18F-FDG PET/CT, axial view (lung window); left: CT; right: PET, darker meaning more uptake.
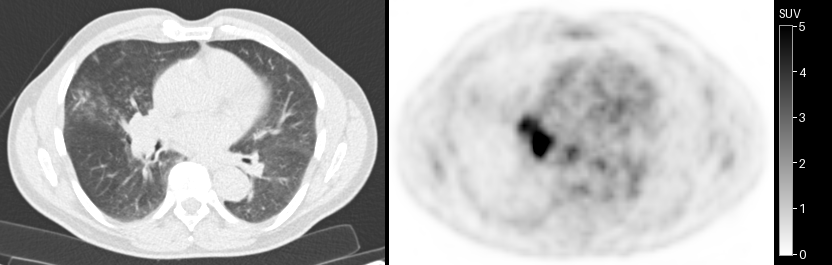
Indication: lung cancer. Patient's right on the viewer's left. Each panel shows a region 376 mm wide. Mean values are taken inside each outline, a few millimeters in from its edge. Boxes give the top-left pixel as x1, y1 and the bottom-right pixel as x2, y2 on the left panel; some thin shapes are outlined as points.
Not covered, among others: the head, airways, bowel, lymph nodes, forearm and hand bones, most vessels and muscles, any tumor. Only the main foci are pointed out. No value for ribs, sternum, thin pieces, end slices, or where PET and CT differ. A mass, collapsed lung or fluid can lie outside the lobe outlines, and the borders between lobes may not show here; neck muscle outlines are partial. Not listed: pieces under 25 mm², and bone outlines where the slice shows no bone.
Thoracic level.
Left lower lobe x1=224 y1=145 x2=311 y2=223: SUVmean 0.7. The right lower lobe is at x1=64 y1=128 x2=177 y2=221, SUVmean 0.7. Right middle lobe, x1=65 y1=62 x2=154 y2=143, SUVmean 0.6. Left upper lobe x1=207 y1=39 x2=317 y2=157: SUVmean 0.7. Right upper lobe, x1=80 y1=39 x2=199 y2=78 and x1=64 y1=124 x2=74 y2=135, SUVmean 0.5. The myocardium is at x1=229 y1=84 x2=260 y2=120. Left atrium, x1=175 y1=118 x2=229 y2=150, SUVmean 1.6. Right atrium, x1=153 y1=70 x2=174 y2=103, SUVmean 1.8. Right ventricle x1=193 y1=51 x2=249 y2=93: SUVmean 1.5. Aorta x1=170 y1=78 x2=209 y2=110 and x1=215 y1=167 x2=248 y2=200: SUVmean 1.6. Left deep back muscles, x1=195 y1=219 x2=239 y2=243, SUVmean 0.7. Right deep back muscles, x1=143 y1=219 x2=186 y2=244, SUVmean 0.7. Left scapula at outline 342,143 346,146 345,153 337,169 326,180 326,175 336,150. Right scapula, x1=38 y1=149 x2=56 y2=184, SUVmean 1.4. The sternum is at x1=171 y1=24 x2=213 y2=40. Vertebrae (parts of two levels): outline 183,162 200,165 206,171 208,187 203,198 208,210 205,212 198,212 203,206 203,201 198,198 203,192 203,183 189,172 183,173 176,181 169,178 173,167 and x1=181 y1=193 x2=197 y2=197 and x1=175 y1=204 x2=183 y2=212 and x1=175 y1=211 x2=208 y2=229. The right ribs are at x1=58 y1=65 x2=72 y2=103 and x1=55 y1=130 x2=65 y2=155 and outline 73,184 79,185 83,194 97,208 106,223 112,226 101,223 90,214 76,194 and x1=154 y1=193 x2=173 y2=218. Left ribs: x1=269 y1=41 x2=289 y2=58 and x1=314 y1=84 x2=323 y2=107 and x1=315 y1=131 x2=325 y2=160 and outline 304,185 306,185 305,192 293,212 282,223 271,229 266,229 275,223 281,211 and x1=209 y1=195 x2=237 y2=223.
Focal uptake in the chest, right of the midline, next to the right lower lobe and the right middle lobe, at x1=128 y1=115 x2=167 y2=160: peak above SUV 5, the top of the scale. There is a focus of increased uptake in the chest, near the midline, next to the right lower lobe and the spine (peak SUV 3.7 in this picture), at x1=175 y1=146 x2=190 y2=162.